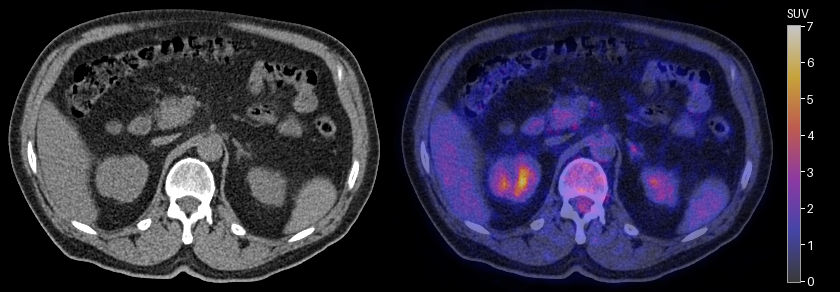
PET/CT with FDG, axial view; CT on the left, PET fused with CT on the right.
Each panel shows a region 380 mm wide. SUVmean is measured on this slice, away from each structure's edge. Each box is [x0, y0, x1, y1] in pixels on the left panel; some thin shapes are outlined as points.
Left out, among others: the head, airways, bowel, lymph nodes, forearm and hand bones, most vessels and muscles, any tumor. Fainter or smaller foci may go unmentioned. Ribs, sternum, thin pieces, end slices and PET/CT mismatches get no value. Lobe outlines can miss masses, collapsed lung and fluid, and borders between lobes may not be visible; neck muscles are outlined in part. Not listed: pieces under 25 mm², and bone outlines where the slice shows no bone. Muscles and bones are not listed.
Abdomen.
Left adrenal gland: [232, 138, 250, 158]. The left kidney is at [248, 167, 285, 204], SUVmean 2.4. The right kidney is at [95, 155, 148, 201], SUVmean 3.0. The liver is at [37, 101, 97, 223], SUVmean 1.7. Pancreas, [154, 96, 190, 129], SUVmean 1.7. Spleen, [285, 178, 336, 232], SUVmean 1.7. Aorta, [197, 135, 222, 160], SUVmean 1.4. Inferior vena cava: [152, 136, 173, 144].
Increased uptake in or close to the right kidney lies at [109, 179, 113, 187] and [123, 168, 135, 194]; highest among them: peak SUV 6.5 in this picture.